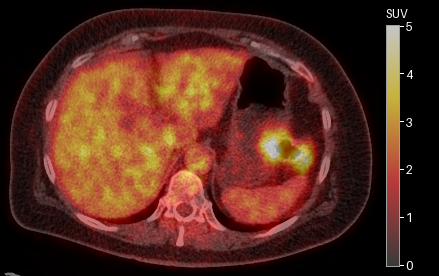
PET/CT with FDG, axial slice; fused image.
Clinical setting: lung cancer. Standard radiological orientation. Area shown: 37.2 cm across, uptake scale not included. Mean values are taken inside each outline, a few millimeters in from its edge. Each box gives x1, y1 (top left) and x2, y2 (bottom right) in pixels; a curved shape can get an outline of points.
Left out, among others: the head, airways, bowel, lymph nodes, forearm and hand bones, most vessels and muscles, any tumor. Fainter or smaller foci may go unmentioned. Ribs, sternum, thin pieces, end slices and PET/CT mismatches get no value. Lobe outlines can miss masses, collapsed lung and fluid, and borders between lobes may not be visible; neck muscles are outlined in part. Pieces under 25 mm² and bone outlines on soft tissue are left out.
Level of the lung bases and upper abdomen.
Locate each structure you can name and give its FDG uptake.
| Structure | Location | Uptake |
|---|---|---|
| liver | x1=49 y1=48 x2=250 y2=218 | SUVmean about 2.6 |
| left lower lobe | x1=212 y1=205 x2=256 y2=230 | - |
| right lower lobe | x1=132 y1=202 x2=156 y2=221 | - |
| spleen | x1=222 y1=174 x2=307 y2=224 | SUVmean about 2.0, below the liver |
| stomach | x1=217 y1=54 x2=290 y2=185 | SUVmean about 0.9; within 1 cm of its outline or inside it: peak over SUV 5, where the scale ends |
| aorta | x1=185 y1=145 x2=211 y2=173 | SUVmean about 2.5, similar to the liver |
| inferior vena cava | x1=165 y1=140 x2=176 y2=150 | - |
| portal and splenic vein | x1=155 y1=111 x2=164 y2=119 | - |
| left deep back muscles | x1=186 y1=227 x2=234 y2=249 | SUVmean about 1.1 |
| right deep back muscles | x1=131 y1=223 x2=176 y2=242 | SUVmean about 1.0 |
| vertebrae (parts of two levels) | x1=165 y1=171 x2=205 y2=229 and x1=177 y1=228 x2=182 y2=246 | SUVmean about 2.1 |
| right ribs | x1=72 y1=53 x2=91 y2=67 and x1=46 y1=99 x2=56 y2=119 and x1=43 y1=154 x2=53 y2=181 and x1=146 y1=199 x2=165 y2=221 and x1=75 y1=213 x2=116 y2=230 | - |
| left ribs | x1=292 y1=63 x2=311 y2=78 and x1=323 y1=108 x2=330 y2=127 and x1=320 y1=156 x2=328 y2=181 and x1=204 y1=203 x2=225 y2=230 and x1=255 y1=216 x2=298 y2=236 | - |
There is a focus of increased uptake in the lower chest or upper abdomen, left of the midline (peak SUV 4.9 in this picture), at x1=293 y1=149 x2=309 y2=166.